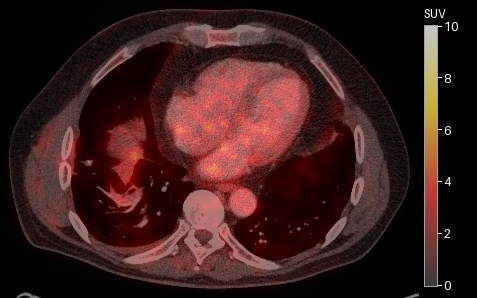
18F-FDG PET/CT, transverse slice; PET fused with CT.
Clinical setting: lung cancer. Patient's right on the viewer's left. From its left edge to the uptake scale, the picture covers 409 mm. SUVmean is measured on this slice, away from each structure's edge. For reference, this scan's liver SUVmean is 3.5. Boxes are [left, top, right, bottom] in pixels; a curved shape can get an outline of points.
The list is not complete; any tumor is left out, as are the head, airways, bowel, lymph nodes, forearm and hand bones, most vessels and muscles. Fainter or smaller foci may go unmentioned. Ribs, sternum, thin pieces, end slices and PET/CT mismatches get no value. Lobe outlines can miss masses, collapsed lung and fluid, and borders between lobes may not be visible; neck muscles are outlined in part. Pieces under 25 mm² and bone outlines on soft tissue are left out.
Level of the lung bases and upper abdomen.
On this slice:
Liver: [116, 140, 138, 169]
Left lower lobe: [235, 150, 355, 259]; SUVmean about 1.0, well below the liver
Right lower lobe: outline 175,165 183,168 181,178 192,183 194,189 183,200 170,232 146,246 129,250 116,249 91,235 74,205 71,177 82,188 97,187 95,198 100,211 132,218 172,194 172,184 163,177 173,176 and [145, 145, 164, 167]; SUVmean about 1.1, well below the liver
Right middle lobe: [76, 43, 169, 161]; SUVmean about 0.6, well below the liver
Left upper lobe: [328, 130, 354, 153]
Myocardium: outline 281,66 292,69 304,80 309,90 309,107 300,130 286,149 267,161 255,161 251,156 274,142 295,116 301,101 298,83 289,76 279,76 265,85 230,135 225,133 224,119 251,83; SUVmean about 2.4, below the liver
Left atrium: [201, 139, 249, 176]; SUVmean about 3.0, similar to the liver
Right atrium: [165, 94, 218, 152]; SUVmean about 2.9, below the liver
Left ventricle: [230, 77, 300, 155]; SUVmean about 3.0, similar to the liver
Right ventricle: [191, 57, 280, 121]; SUVmean about 2.5, below the liver
Aorta: [230, 188, 255, 216]; SUVmean about 3.1, similar to the liver
Left deep back muscles: [204, 253, 250, 276]; SUVmean about 1.1
Right deep back muscles: [156, 251, 195, 272]; SUVmean about 1.6
Sternum: [205, 28, 240, 46]
Vertebrae (parts of two levels): [184, 191, 223, 246] and [188, 243, 220, 262]
Right ribs: outline 122,49 130,56 129,58 114,65 97,82 93,82 96,74 and [62, 126, 72, 156] and [59, 157, 69, 189] and [68, 211, 87, 241] and outline 180,222 185,226 185,233 167,254 149,261 125,261 127,257 146,253 162,244 177,230
Left ribs: outline 316,56 337,80 343,95 339,95 333,89 324,74 310,61 314,60 and [355, 125, 363, 161] and [352, 177, 363, 204] and [324, 217, 346, 246] and outline 224,225 247,251 275,263 277,269 253,266 238,258 221,236